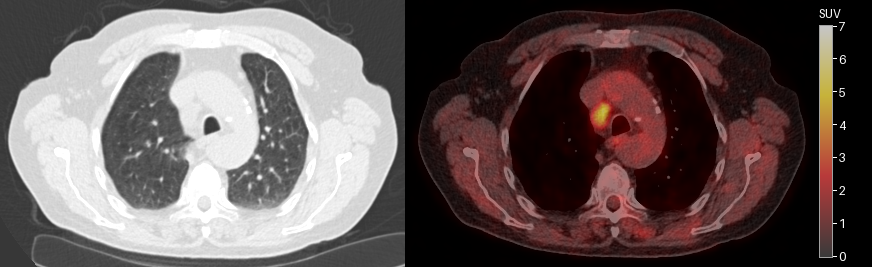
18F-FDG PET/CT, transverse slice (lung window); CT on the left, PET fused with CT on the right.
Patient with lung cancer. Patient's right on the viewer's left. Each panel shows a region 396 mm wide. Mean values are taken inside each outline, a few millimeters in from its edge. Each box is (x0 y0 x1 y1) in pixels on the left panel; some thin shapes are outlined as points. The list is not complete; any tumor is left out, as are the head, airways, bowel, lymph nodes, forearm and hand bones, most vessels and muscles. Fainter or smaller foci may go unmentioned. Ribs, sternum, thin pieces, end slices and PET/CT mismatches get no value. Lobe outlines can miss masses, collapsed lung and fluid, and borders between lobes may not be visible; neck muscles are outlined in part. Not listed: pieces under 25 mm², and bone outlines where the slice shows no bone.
The slice passes through the chest.
Anatomy and uptake:
Left upper lobe: (227 53 307 211); SUVmean about 0.4
Right upper lobe: (101 52 192 209); SUVmean about 0.3
Aorta: (198 72 257 168); SUVmean about 1.6
Left deep back muscles: (211 220 243 239); SUVmean about 1.6
Right deep back muscles: (164 218 200 240); SUVmean about 1.1
Left scapula: outline 348,152 351,156 340,166 340,181 336,191 312,218 311,226 284,233 285,228 302,224 333,192 338,179 336,158 339,154
Right scapula: outline 58,147 66,149 69,153 68,174 79,195 103,218 115,224 122,224 121,228 96,222 94,212 78,198 70,185 65,173 66,163 54,151
Sternum: (190 29 224 46)
Vertebrae (parts of two levels): (193 164 214 173) and outline 190,178 210,187 220,186 218,205 234,212 237,219 231,222 226,217 215,215 204,222 200,217 187,215 173,222 170,216 190,205 and (202 226 209 235); SUVmean about 1.2
Right ribs: (110 64 132 102) and (92 129 98 154) and (95 166 106 189) and (179 190 187 203) and (108 195 133 217)
Left ribs: (267 49 297 88) and (305 116 317 142) and (307 158 315 180) and (219 189 232 208) and (278 193 300 215)
Focal uptake in the chest, near the midline, next to the right upper lobe, at (184 102 200 126): peak SUV 5.4 in this picture.